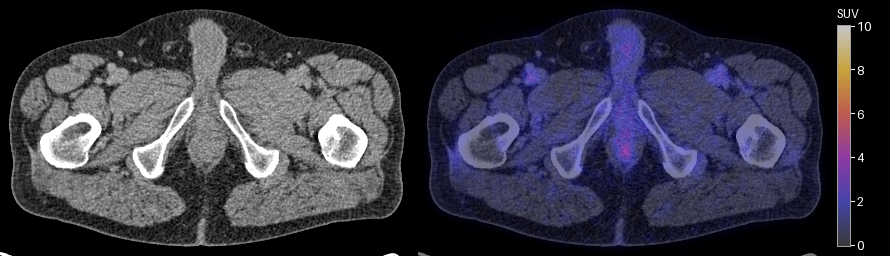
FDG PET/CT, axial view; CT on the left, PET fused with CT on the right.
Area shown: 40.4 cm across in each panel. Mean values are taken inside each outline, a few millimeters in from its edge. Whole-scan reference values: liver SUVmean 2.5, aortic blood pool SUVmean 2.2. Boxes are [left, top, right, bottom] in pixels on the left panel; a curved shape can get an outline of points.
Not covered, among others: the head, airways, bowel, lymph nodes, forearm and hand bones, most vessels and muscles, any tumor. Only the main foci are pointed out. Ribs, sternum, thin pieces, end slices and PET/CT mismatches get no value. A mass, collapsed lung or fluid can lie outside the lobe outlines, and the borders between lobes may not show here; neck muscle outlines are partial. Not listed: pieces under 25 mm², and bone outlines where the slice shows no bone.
Pelvis.
Left gluteus maximus, [230, 172, 375, 224], mean SUV 0.6. Right gluteus maximus, [39, 171, 182, 224], mean SUV 0.6. Left iliopsoas muscle [316, 96, 336, 118]: mean SUV 0.9. The right iliopsoas muscle is at [76, 86, 104, 111], mean SUV 1.0. The left ischiopubic ramus and ischium are at outline 220,100 229,103 242,130 256,145 278,151 278,161 269,175 257,178 246,168 245,152 220,115, mean SUV 1.2. Right ischiopubic ramus and ischium, outline 188,97 192,97 192,111 165,145 161,173 155,178 146,178 134,162 134,149 158,140 170,125 177,106, mean SUV 1.2. The left femur is at [318, 114, 367, 167], mean SUV 0.9. Right femur, [41, 113, 100, 167], mean SUV 0.7.